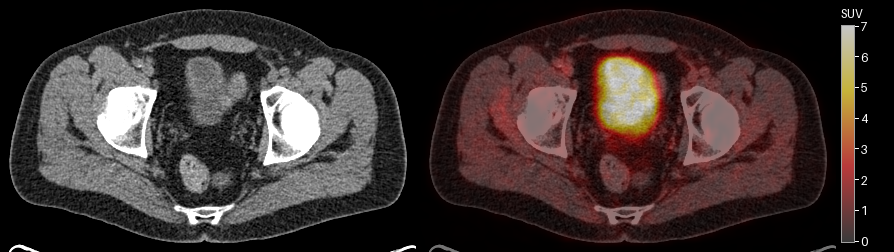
PET/CT with FDG, transverse slice; left: CT; right: fused PET/CT.
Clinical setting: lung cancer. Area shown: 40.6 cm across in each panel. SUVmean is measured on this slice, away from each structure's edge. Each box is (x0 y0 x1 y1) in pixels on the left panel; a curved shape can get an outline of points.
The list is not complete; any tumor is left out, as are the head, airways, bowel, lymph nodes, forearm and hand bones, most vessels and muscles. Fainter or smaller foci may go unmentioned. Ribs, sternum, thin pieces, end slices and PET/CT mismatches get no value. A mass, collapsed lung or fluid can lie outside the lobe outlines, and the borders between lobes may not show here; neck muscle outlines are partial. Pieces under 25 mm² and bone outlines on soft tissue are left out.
Pelvic level.
[{"structure": "urinary bladder", "location": "(186 57 223 101) and (197 105 210 119)", "uptake": "peak over SUV 7, where the scale ends"}, {"structure": "left external iliac or femoral artery", "location": "(279 67 289 75)"}, {"structure": "right external iliac or femoral artery", "location": "(133 58 141 67)"}, {"structure": "left external iliac or femoral vein", "location": "(267 70 278 81)"}, {"structure": "right external iliac or femoral vein", "location": "(142 62 154 75)"}, {"structure": "left gluteus maximus", "location": "(232 153 369 220)", "uptake": "SUVmean about 0.7"}, {"structure": "right gluteus maximus", "location": "outline 45,139 131,171 171,205 174,220 162,220 104,192 59,183 48,177 42,166", "uptake": "SUVmean about 0.7"}, {"structure": "left gluteus medius", "location": "(332 101 371 158)", "uptake": "SUVmean about 0.8"}, {"structure": "right gluteus medius", "location": "(39 78 75 146)", "uptake": "SUVmean about 0.8"}, {"structure": "left gluteus minimus", "location": "(319 91 348 149)", "uptake": "SUVmean about 0.9"}, {"structure": "right gluteus minimus", "location": "(72 96 103 143)", "uptake": "SUVmean about 1.5"}, {"structure": "left iliopsoas", "location": "(282 64 326 92)", "uptake": "SUVmean about 0.6"}, {"structure": "right iliopsoas", "location": "(96 51 143 84)", "uptake": "SUVmean about 0.8"}, {"structure": "left ilium and acetabulum", "location": "(261 85 318 164)", "uptake": "SUVmean about 0.7"}, {"structure": "right ilium and acetabulum", "location": "(98 85 155 157)", "uptake": "SUVmean about 0.7"}, {"structure": "sacrum", "location": "(175 205 232 223)"}, {"structure": "left femur", "location": "(281 103 318 137)", "uptake": "SUVmean about 0.4"}, {"structure": "right femur", "location": "(111 108 121 118)"}]
Increased uptake in or close to the urinary bladder lies at (179 58 236 131); peak over SUV 7, where the scale ends.